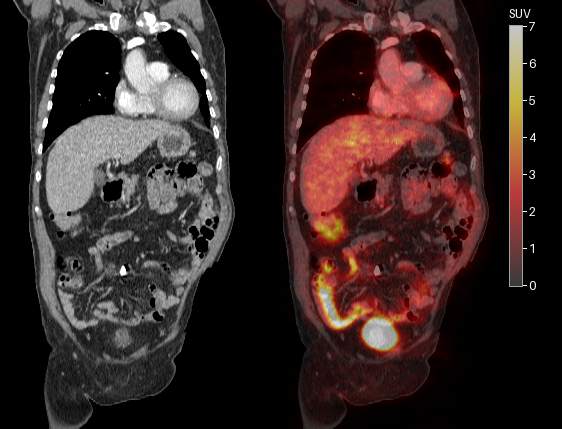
PET/CT with FDG, coronal reformat; left: CT; right: fused PET/CT.
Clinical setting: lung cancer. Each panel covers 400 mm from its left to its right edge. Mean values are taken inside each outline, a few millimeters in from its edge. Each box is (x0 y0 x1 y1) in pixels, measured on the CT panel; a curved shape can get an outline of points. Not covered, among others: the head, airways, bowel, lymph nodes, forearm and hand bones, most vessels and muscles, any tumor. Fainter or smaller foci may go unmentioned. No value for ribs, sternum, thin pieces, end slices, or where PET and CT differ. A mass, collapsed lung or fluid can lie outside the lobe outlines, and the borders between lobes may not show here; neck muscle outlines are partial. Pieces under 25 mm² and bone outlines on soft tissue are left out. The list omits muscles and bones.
The plane lies in the middle of the trunk.
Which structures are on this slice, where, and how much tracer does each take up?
Structures:
- Urinary bladder: (118 339 123 342)
- Gallbladder: (95 170 104 184); SUVmean 1.9
- Liver: (46 116 171 211); SUVmean 2.5
- Right lower lobe: outline 74,120 79,121 64,128 49,142 43,151 43,141 45,140 46,133 64,124 69,124
- Right middle lobe: (46 82 116 132); SUVmean 0.4
- Left upper lobe: outline 170,30 183,37 190,53 197,62 207,99 208,125 205,123 204,116 199,108 203,94 198,91 190,77 184,74 171,61 165,47 157,36; SUVmean 0.5
- Right upper lobe: (55 30 119 89); SUVmean 0.4
- Pancreas: (123 174 138 201); SUVmean 1.1
- Stomach: (157 126 190 156); SUVmean 0.9
- Myocardium: (148 77 200 121); SUVmean 1.9
- Right atrium: (112 81 139 117); SUVmean 2.2
- Left ventricle: (165 82 193 113); SUVmean 2.3
- Right ventricle: (139 96 153 117); SUVmean 2.2
- Aorta: (124 49 148 93); SUVmean 1.9
- Portal and splenic vein: (113 155 119 160)
- Junction of the right ventricular outflow tract and the main pulmonary artery: (146 62 167 83); SUVmean 1.6
Increased uptake in or close to the urinary bladder lies at (107 315 143 349); peak above SUV 7, the top of the scale.
There is also increased uptake at (66 219 87 239), (95 259 102 273) and (70 264 77 273) (brightest of these: peak SUV 5.6 in this picture), outside the named organs. Uptake is also increased at (63 275 111 329) (peak above SUV 7, the top of the scale).